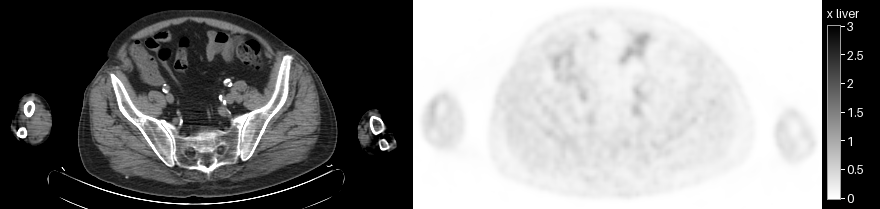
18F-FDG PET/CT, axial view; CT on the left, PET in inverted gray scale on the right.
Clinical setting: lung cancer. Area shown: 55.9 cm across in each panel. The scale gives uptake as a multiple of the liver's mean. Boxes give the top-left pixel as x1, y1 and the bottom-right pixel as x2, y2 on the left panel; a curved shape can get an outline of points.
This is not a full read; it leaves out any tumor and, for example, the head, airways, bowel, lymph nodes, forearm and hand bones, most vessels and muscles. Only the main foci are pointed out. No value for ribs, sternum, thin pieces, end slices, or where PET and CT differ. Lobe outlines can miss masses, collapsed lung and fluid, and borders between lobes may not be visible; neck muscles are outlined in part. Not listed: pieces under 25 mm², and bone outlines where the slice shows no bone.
Pelvis.
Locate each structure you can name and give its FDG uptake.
Anatomy and uptake:
- Left iliac artery: x1=224 y1=79 x2=230 y2=86
- Right iliac artery: x1=163 y1=86 x2=168 y2=92
- Left iliac vein: x1=224 y1=94 x2=233 y2=103
- Right iliac vein: x1=166 y1=94 x2=173 y2=102
- Left deep back muscles: x1=214 y1=168 x2=232 y2=178
- Right deep back muscles: x1=183 y1=170 x2=203 y2=182; mean uptake 0.3 times the liver's
- Left gluteus maximus: x1=245 y1=139 x2=312 y2=176; mean uptake 0.2 times the liver's
- Right gluteus maximus: x1=101 y1=147 x2=175 y2=182; mean uptake 0.3 times the liver's
- Left gluteus medius: x1=261 y1=75 x2=317 y2=147; mean uptake 0.3 times the liver's
- Right gluteus medius: x1=91 y1=88 x2=147 y2=151; mean uptake 0.4 times the liver's
- Left gluteus minimus: outline 292,64 296,65 300,72 295,96 290,107 274,120 273,116 283,105 287,96 289,70; mean uptake 0.2 times the liver's
- Right gluteus minimus: outline 105,81 110,84 117,106 135,127 136,132 130,130 112,114 102,90; mean uptake 0.4 times the liver's
- Left iliopsoas: outline 277,60 280,62 280,68 275,87 265,105 250,109 231,96 230,89 238,81 244,82 253,90 261,91 266,86; mean uptake 0.2 times the liver's
- Right iliopsoas: x1=120 y1=76 x2=164 y2=116; mean uptake 0.3 times the liver's
- Left ilium: outline 287,55 291,57 291,60 284,102 267,122 251,155 243,160 239,146 246,115 265,106 272,98 283,57; mean uptake 0.4 times the liver's
- Right ilium: outline 110,74 118,79 130,101 140,112 162,123 171,140 173,162 171,165 167,165 156,154 141,131 122,113; mean uptake 0.4 times the liver's
- Sacrum: x1=163 y1=116 x2=245 y2=173; mean uptake 0.3 times the liver's